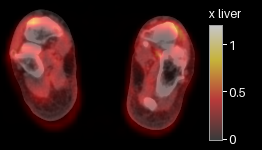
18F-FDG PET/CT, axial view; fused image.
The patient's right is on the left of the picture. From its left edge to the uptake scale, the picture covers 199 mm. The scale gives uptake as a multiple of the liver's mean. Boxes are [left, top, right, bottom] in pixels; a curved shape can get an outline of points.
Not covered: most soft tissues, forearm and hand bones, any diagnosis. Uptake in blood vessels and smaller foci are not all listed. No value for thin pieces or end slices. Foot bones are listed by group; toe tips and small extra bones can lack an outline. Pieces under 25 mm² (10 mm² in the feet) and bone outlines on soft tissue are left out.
The slice passes through the ankles or feet.
Left tarsal bones [143, 22, 185, 109]: mean uptake 0.1 times the liver's. Right tarsal bones, [17, 16, 61, 78], mean uptake 0.2 times the liver's.